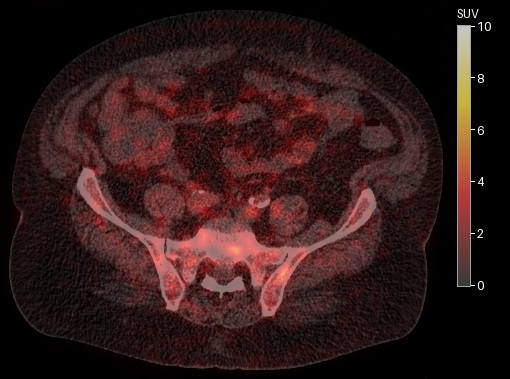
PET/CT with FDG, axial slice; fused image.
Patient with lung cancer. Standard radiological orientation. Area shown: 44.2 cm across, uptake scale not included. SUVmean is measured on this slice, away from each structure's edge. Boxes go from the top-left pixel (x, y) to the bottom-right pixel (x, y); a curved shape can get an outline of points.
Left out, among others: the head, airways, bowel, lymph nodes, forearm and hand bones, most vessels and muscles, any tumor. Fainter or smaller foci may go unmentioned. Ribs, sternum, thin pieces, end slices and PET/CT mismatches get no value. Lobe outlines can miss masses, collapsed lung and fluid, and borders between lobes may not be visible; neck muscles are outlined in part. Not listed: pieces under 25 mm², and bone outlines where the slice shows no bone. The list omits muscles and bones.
The slice passes through the pelvis.
Left iliac artery at (249, 193) to (269, 208). The right iliac artery is at (190, 189) to (217, 203). The left iliac vein is at (235, 206) to (258, 222), SUVmean 2.6. The right iliac vein is at (187, 196) to (203, 214), SUVmean 2.6.